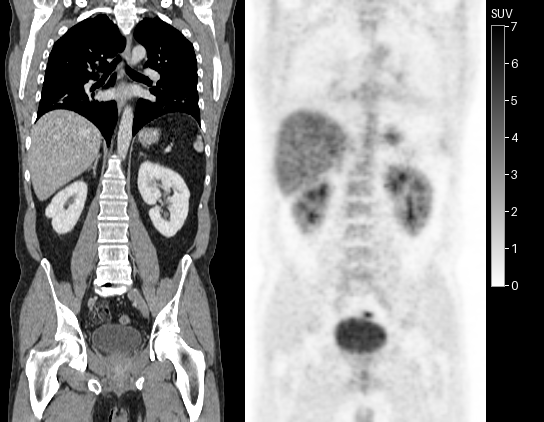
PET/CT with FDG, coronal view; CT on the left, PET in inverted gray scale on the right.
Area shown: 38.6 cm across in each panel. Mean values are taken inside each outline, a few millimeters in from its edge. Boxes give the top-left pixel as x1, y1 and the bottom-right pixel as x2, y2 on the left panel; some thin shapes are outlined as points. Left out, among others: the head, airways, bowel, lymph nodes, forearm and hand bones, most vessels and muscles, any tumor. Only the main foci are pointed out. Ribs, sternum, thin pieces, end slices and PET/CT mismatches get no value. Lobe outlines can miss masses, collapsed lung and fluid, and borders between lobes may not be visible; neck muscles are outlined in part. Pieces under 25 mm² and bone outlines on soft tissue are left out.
The plane lies in the middle of the trunk.
Structures:
- Left adrenal gland: x1=139 y1=152 x2=142 y2=155
- Right adrenal gland: x1=87 y1=154 x2=99 y2=175
- Urinary bladder: x1=92 y1=323 x2=140 y2=352; peak SUV 5.8 in this picture
- Left kidney: x1=137 y1=161 x2=189 y2=235; SUVmean 3.2, similar to the liver
- Right kidney: x1=45 y1=180 x2=86 y2=232; SUVmean 3.6, similar to the liver
- Liver: x1=28 y1=111 x2=100 y2=200; SUVmean 3.4
- Left lower lobe: x1=132 y1=81 x2=199 y2=134; SUVmean 0.8, well below the liver
- Right lower lobe: x1=37 y1=83 x2=116 y2=143 and x1=110 y1=75 x2=114 y2=85; SUVmean 0.9, well below the liver
- Right middle lobe: x1=65 y1=83 x2=81 y2=87
- Left upper lobe: x1=134 y1=19 x2=196 y2=87; SUVmean 0.6, well below the liver
- Right upper lobe: x1=43 y1=15 x2=123 y2=85; SUVmean 0.6, well below the liver
- Spleen: x1=193 y1=137 x2=203 y2=153
- Stomach: x1=138 y1=129 x2=158 y2=145; SUVmean 3.4, similar to the liver
- Left atrium: x1=109 y1=90 x2=123 y2=97
- Aorta: x1=117 y1=105 x2=132 y2=158 and x1=131 y1=45 x2=144 y2=65; SUVmean 2.5, below the liver
- Left iliac vein: x1=128 y1=287 x2=147 y2=316; SUVmean 1.6, below the liver
- Portal and splenic vein: x1=164 y1=146 x2=170 y2=153
- Pulmonary artery: x1=145 y1=69 x2=158 y2=80
- Left gluteus medius: x1=183 y1=266 x2=209 y2=342; SUVmean 1.0
- Right gluteus medius: x1=19 y1=266 x2=48 y2=353; SUVmean 0.9
- Left gluteus minimus: x1=178 y1=298 x2=195 y2=344; SUVmean 0.8
- Right gluteus minimus: x1=34 y1=300 x2=56 y2=348; SUVmean 1.0
- Left iliopsoas: outline 131,199 142,228 153,249 156,261 156,284 158,285 162,279 168,278 176,270 179,272 177,284 170,294 170,299 158,312 154,312 149,307 140,279 136,273 131,250 131,236 129,235 131,216 128,213 128,208; SUVmean 0.9
- Right iliopsoas: outline 93,199 95,199 94,260 81,291 79,303 75,310 72,310 59,299 51,278 51,272 58,281 69,283 70,285 74,284 71,263 84,226 84,219; SUVmean 0.8
- Left ilium and acetabulum: outline 184,255 189,255 191,260 177,298 177,314 175,315 178,328 177,335 167,333 159,339 156,343 156,353 159,359 156,353 152,361 150,359 150,338 153,324 159,311 178,290 181,277 181,261; SUVmean 1.0
- Left inferior pubic (ischiopubic) ramus: x1=135 y1=377 x2=142 y2=389
- Right ilium, acetabulum and ischium: outline 42,259 48,261 50,280 58,299 70,309 77,321 85,351 85,367 83,370 70,365 71,360 77,355 74,347 67,340 62,340 61,342 56,338 58,325 56,302 54,301 46,272 41,265; SUVmean 0.9
- Right inferior pubic (ischiopubic) ramus and ischium: x1=88 y1=379 x2=100 y2=393; SUVmean 1.0
- Sacrum: x1=96 y1=285 x2=125 y2=295
- Left clavicle: x1=160 y1=0 x2=170 y2=7
- Right clavicle: x1=76 y1=0 x2=85 y2=7
- Left femur: x1=154 y1=332 x2=204 y2=421; SUVmean 0.6
- Right femur: x1=26 y1=339 x2=78 y2=417; SUVmean 0.6
- Left humerus: x1=190 y1=0 x2=212 y2=8; SUVmean 0.3
- Right humerus: x1=33 y1=0 x2=56 y2=8; SUVmean 0.4
- Left scapula: x1=213 y1=54 x2=220 y2=100 and x1=193 y1=8 x2=213 y2=33 and x1=175 y1=0 x2=181 y2=7; SUVmean 0.9
- Right scapula: outline 35,8 51,9 51,12 34,36 33,50 23,84 22,97 20,98 21,64 31,31 and x1=63 y1=0 x2=70 y2=7; SUVmean 1.0
- Vertebrae (parts of 9 levels): x1=118 y1=0 x2=134 y2=5 and x1=115 y1=6 x2=135 y2=20 and x1=117 y1=21 x2=133 y2=33 and x1=104 y1=159 x2=123 y2=177 and x1=99 y1=180 x2=127 y2=198 and x1=98 y1=201 x2=128 y2=218 and x1=98 y1=223 x2=127 y2=241 and x1=98 y1=246 x2=128 y2=263 and x1=94 y1=264 x2=130 y2=284; SUVmean 2.0
- Right ribs: outline 98,8 107,8 109,10 108,12 106,10 95,10 94,12 86,16 83,20 79,20 78,22 77,19 82,13 85,13 86,11 92,11 93,9 and x1=58 y1=26 x2=66 y2=35 and x1=48 y1=39 x2=52 y2=46 and x1=43 y1=51 x2=48 y2=57 and x1=39 y1=62 x2=45 y2=68 and x1=37 y1=75 x2=43 y2=83 and x1=35 y1=92 x2=39 y2=100 and x1=32 y1=113 x2=36 y2=123 and x1=26 y1=137 x2=29 y2=149 and x1=25 y1=171 x2=28 y2=181
- Left ribs: x1=138 y1=9 x2=142 y2=12 and x1=157 y1=13 x2=170 y2=23 and x1=182 y1=30 x2=189 y2=37 and x1=193 y1=43 x2=198 y2=50 and x1=196 y1=54 x2=201 y2=63 and x1=197 y1=69 x2=201 y2=78 and x1=197 y1=83 x2=202 y2=91 and x1=198 y1=99 x2=203 y2=110 and x1=201 y1=120 x2=203 y2=130 and x1=206 y1=144 x2=208 y2=157 and x1=206 y1=176 x2=208 y2=185
Increased uptake in or close to the left kidney lies at x1=147 y1=182 x2=150 y2=188, x1=154 y1=173 x2=159 y2=181 and x1=162 y1=203 x2=167 y2=218; brightest of these: peak SUV 6.1 in this picture. Increased uptake in or close to the right kidney lies at x1=63 y1=191 x2=69 y2=198, x1=64 y1=212 x2=70 y2=220 and x1=73 y1=186 x2=79 y2=196; brightest of these: peak SUV 5.8 in this picture.